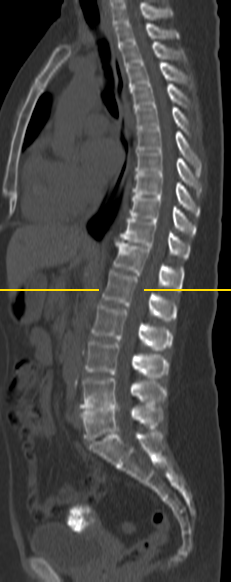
Sagittal CT along the spine; the yellow line, broken over the vertebra, marks the level of the next picture.
The slice is at L1.
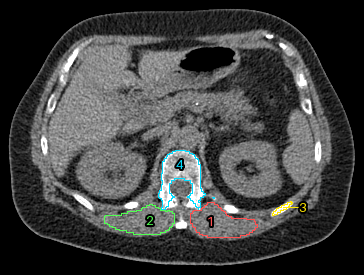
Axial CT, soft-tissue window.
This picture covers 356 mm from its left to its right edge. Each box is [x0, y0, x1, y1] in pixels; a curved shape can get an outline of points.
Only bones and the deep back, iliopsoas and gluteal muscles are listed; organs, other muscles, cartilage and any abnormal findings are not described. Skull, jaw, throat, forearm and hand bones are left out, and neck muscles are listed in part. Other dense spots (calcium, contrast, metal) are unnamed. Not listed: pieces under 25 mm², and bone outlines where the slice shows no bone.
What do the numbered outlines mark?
1: left paraspinal muscles
2: right paraspinal muscles
3: left rib 11
4: L1
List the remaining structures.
Part of T12: [176, 221, 185, 227]
Left rib 8: [299, 74, 305, 86]
Left rib 9: [301, 99, 311, 112]
Left rib 10: [315, 141, 320, 160]
Left rib 12: [226, 205, 238, 212]
Right rib 9: [49, 94, 55, 110]
Right rib 10: [41, 136, 46, 152]
Right rib 11: [73, 193, 91, 209]
Right rib 12: [124, 202, 137, 207]
Right psoas muscle: [152, 173, 157, 186]